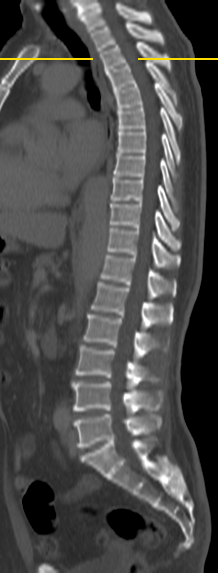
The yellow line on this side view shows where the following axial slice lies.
The line runs through the body of T3.
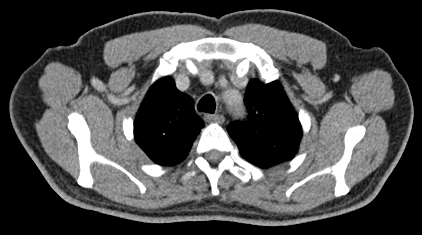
Transverse CT slice, soft-tissue window.
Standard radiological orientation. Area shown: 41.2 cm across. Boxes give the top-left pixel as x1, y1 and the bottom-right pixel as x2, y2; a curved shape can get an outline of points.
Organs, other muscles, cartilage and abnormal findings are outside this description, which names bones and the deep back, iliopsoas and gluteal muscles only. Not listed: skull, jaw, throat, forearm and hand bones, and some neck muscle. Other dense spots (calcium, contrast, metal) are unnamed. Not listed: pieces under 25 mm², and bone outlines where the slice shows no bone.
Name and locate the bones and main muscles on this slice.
Anatomy:
T3 vertebra: x1=197 y1=124 x2=231 y2=152 and outline 196,161 207,165 208,169 218,169 220,165 227,167 222,169 221,174 216,179 216,189 218,190 216,194 212,192 211,181 208,176
Part of T4: x1=231 y1=167 x2=250 y2=180 and x1=220 y1=156 x2=231 y2=166 and x1=197 y1=158 x2=207 y2=164
Left 1st rib: x1=257 y1=49 x2=278 y2=81
Left 2nd rib: x1=299 y1=112 x2=308 y2=131
Left 3rd rib: x1=288 y1=155 x2=304 y2=171
Left 4th rib: x1=231 y1=149 x2=262 y2=178
Right 1st rib: x1=151 y1=47 x2=176 y2=83
Right 2nd rib: x1=123 y1=119 x2=133 y2=138
Right 3rd rib: x1=143 y1=165 x2=164 y2=175
Sternum: x1=186 y1=38 x2=246 y2=61
Left clavicle: x1=237 y1=60 x2=250 y2=75
Right clavicle: x1=185 y1=60 x2=196 y2=72
Left scapula: outline 354,125 362,126 364,133 353,147 345,170 348,190 336,195 335,177 321,173 287,196 286,191 291,186 333,165 341,157 346,131
Right scapula: outline 72,113 84,118 95,151 141,182 145,187 143,191 117,167 96,161 90,165 91,186 78,182 78,143 67,125
Left deep back muscles: x1=219 y1=173 x2=245 y2=194
Right deep back muscles: x1=177 y1=172 x2=208 y2=194